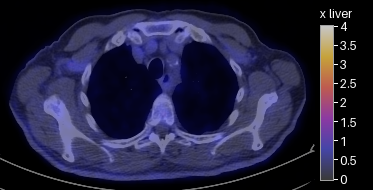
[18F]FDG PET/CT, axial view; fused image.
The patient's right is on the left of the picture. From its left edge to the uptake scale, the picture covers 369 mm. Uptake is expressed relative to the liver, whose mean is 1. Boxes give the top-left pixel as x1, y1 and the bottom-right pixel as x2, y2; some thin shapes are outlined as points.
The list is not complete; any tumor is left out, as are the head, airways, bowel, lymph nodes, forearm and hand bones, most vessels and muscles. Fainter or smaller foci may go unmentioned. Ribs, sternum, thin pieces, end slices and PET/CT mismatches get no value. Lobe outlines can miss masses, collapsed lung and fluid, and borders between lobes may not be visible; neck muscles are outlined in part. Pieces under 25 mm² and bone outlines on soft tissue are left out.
Thoracic level.
On this slice:
Left upper lobe: x1=173 y1=42 x2=237 y2=134; mean uptake 0.2 times the liver's
Right upper lobe: x1=88 y1=45 x2=160 y2=137; mean uptake 0.2 times the liver's
Left deep back muscles: x1=167 y1=142 x2=188 y2=157; mean uptake 0.3 times the liver's
Right deep back muscles: x1=136 y1=144 x2=158 y2=159; mean uptake 0.4 times the liver's
Left clavicle: x1=175 y1=31 x2=187 y2=42
Right clavicle: x1=128 y1=30 x2=141 y2=43
Left scapula: outline 271,92 276,93 277,99 264,112 259,130 262,145 258,149 252,147 253,136 249,131 235,134 221,142 247,126 255,116 258,99; mean uptake 0.5 times the liver's
Right scapula: outline 53,95 63,101 76,128 86,137 78,136 72,140 73,160 63,156 58,122 44,109 44,102; mean uptake 0.6 times the liver's
Sternum: x1=135 y1=20 x2=182 y2=35
Vertebrae (parts of three levels): x1=156 y1=95 x2=168 y2=102 and x1=150 y1=102 x2=173 y2=125 and x1=135 y1=133 x2=158 y2=148 and x1=163 y1=133 x2=174 y2=143 and x1=155 y1=140 x2=165 y2=151 and x1=177 y1=140 x2=189 y2=144; mean uptake 0.8 times the liver's
Right ribs: x1=105 y1=34 x2=122 y2=51 and x1=82 y1=65 x2=90 y2=84 and x1=81 y1=93 x2=88 y2=106 and x1=87 y1=115 x2=96 y2=130 and outline 147,125 149,128 147,134 135,143 116,147 107,144 107,141 134,137 142,132
Left ribs: x1=195 y1=28 x2=210 y2=43 and x1=230 y1=60 x2=241 y2=76 and x1=236 y1=88 x2=243 y2=101 and x1=229 y1=110 x2=237 y2=124 and x1=176 y1=130 x2=219 y2=142